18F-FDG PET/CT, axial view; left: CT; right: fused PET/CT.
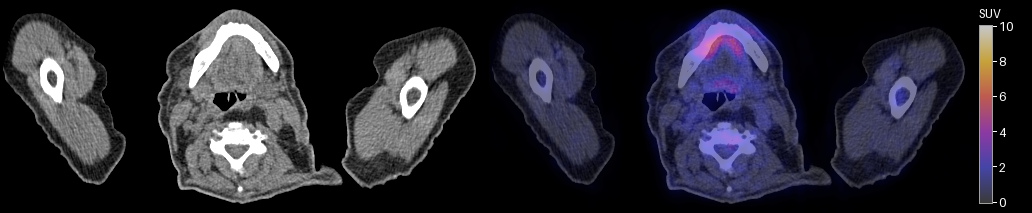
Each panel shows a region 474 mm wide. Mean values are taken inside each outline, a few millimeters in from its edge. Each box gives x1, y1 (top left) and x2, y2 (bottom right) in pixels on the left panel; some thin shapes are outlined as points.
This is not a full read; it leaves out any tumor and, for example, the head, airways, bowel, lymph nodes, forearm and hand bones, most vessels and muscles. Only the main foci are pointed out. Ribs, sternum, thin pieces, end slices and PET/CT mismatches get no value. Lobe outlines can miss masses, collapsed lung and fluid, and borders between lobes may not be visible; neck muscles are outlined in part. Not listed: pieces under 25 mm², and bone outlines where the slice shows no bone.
Level of the middle cervical spine.
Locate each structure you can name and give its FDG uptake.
[{"structure": "left humerus", "location": "x1=400 y1=76 x2=427 y2=117", "uptake": "SUVmean 1.4"}, {"structure": "right humerus", "location": "x1=40 y1=56 x2=63 y2=101", "uptake": "SUVmean 0.9"}, {"structure": "cervical vertebrae (parts of two levels)", "location": "x1=229 y1=123 x2=240 y2=127 and outline 226,128 229,132 247,129 251,134 259,131 267,136 260,140 265,150 260,153 251,151 245,157 240,165 242,173 232,167 222,153 211,148 211,139 219,142 223,138 214,131", "uptake": "SUVmean 2.3"}]
A focus of increased uptake lies at the level of the middle of the neck, over 4 cm in front of the spine, near the midline, at x1=203 y1=26 x2=253 y2=60; peak SUV 5.2 in this picture. There is a focus of increased uptake at the level of the middle of the neck, near the midline, in front of the spine (peak SUV 3.2 in this picture), at x1=225 y1=78 x2=248 y2=93. A focus of increased uptake lies at the level of the middle of the neck, over 4 cm in front of the spine, at x1=254 y1=27 x2=267 y2=34; peak SUV 2.9 in this picture.